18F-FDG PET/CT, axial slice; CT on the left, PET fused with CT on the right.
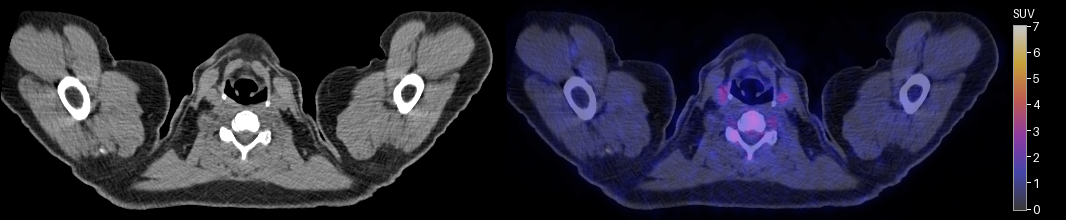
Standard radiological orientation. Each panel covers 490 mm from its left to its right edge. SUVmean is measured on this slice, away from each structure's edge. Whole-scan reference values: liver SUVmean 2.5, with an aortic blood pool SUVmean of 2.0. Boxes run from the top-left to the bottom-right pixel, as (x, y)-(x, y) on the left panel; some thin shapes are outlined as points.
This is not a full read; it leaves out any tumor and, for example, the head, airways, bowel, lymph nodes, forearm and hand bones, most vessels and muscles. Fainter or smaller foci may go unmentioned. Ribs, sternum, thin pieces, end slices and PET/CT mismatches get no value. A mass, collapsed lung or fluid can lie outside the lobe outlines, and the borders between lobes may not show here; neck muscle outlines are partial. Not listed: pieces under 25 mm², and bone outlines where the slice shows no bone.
The slice passes through the middle of the neck.
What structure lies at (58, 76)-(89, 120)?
Right humerus, SUVmean 0.9.
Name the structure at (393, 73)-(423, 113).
Left humerus, SUVmean 1.0.
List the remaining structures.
Right deep back muscles (part): (209, 152)-(228, 168)
Cervical vertebrae (parts of two levels): (235, 111)-(257, 130) and (232, 121)-(237, 130) and outline (221, 128) (230, 131) (234, 139) (243, 146) (250, 145) (264, 131) (270, 131) (270, 140) (267, 144) (258, 140) (245, 152) (243, 159) (243, 154) (233, 140) (221, 139)
Left deep back muscles (part): (252, 151)-(273, 171); SUVmean 1.2